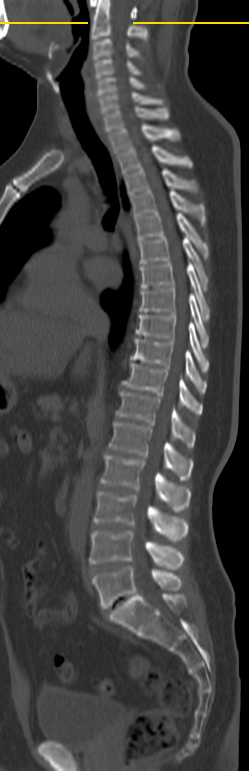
Sagittal CT along the spine; the yellow line, broken over the vertebra, marks the level of the next picture.
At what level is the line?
The slice is at C2.
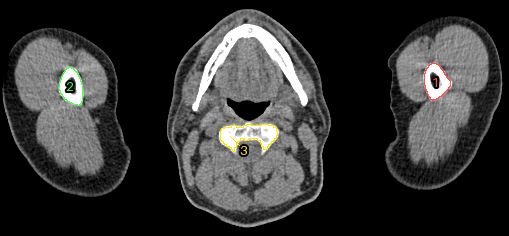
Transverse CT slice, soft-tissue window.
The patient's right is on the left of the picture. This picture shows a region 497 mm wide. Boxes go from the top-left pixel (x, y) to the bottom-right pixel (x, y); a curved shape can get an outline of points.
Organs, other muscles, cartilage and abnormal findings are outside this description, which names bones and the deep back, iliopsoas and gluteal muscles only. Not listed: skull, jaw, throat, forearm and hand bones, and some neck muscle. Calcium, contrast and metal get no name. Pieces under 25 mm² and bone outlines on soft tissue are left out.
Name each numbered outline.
1: left humerus
2: right humerus
3: C2 vertebra